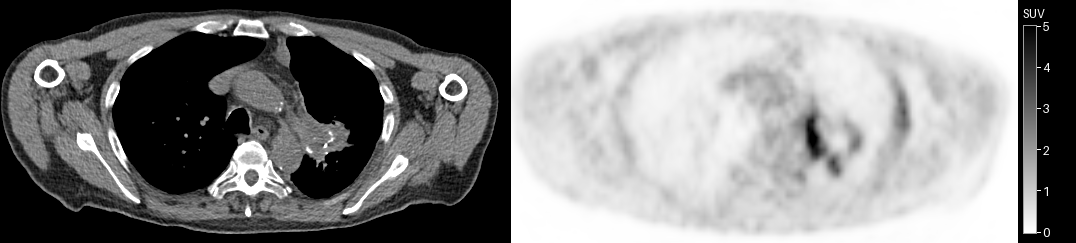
[18F]FDG PET/CT, axial view; left: CT; right: PET, darker meaning more uptake.
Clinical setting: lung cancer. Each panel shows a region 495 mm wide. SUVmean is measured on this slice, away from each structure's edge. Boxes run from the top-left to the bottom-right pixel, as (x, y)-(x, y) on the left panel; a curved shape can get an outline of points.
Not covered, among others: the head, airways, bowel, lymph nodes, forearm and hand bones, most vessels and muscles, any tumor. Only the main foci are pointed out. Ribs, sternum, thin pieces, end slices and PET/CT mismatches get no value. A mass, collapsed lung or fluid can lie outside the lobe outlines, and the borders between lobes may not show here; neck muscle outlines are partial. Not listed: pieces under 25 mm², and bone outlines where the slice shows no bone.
Chest.
[{"structure": "left lower lobe", "location": "(292, 142)-(375, 196)", "uptake": "SUVmean 0.7"}, {"structure": "left upper lobe", "location": "(288, 37)-(382, 144)", "uptake": "SUVmean 0.4"}, {"structure": "right upper lobe", "location": "(114, 32)-(262, 193)", "uptake": "SUVmean 0.4"}, {"structure": "aorta", "location": "(235, 71)-(282, 111) and (272, 128)-(302, 173)", "uptake": "SUVmean 1.5"}, {"structure": "left deep back muscles", "location": "(254, 194)-(291, 216)", "uptake": "SUVmean 0.9"}, {"structure": "right deep back muscles", "location": "(209, 192)-(243, 214)", "uptake": "SUVmean 0.8"}, {"structure": "left humerus", "location": "(439, 74)-(466, 100)", "uptake": "SUVmean 1.0"}, {"structure": "right humerus", "location": "(34, 59)-(64, 87)", "uptake": "SUVmean 0.9"}, {"structure": "left scapula", "location": "outline (400, 154) (407, 158) (405, 168) (378, 184) (354, 211) (345, 213) (344, 210) (356, 204)", "uptake": "SUVmean 1.0"}, {"structure": "right scapula", "location": "outline (78, 133) (90, 134) (101, 157) (121, 184) (138, 201) (123, 192) (93, 152) (83, 150) (79, 146)", "uptake": "SUVmean 1.0"}, {"structure": "sternum", "location": "(233, 20)-(267, 37)"}, {"structure": "vertebrae (parts of two levels)", "location": "(235, 141)-(267, 160) and outline (238, 163) (262, 166) (265, 177) (287, 194) (278, 197) (267, 190) (246, 193) (237, 188) (215, 197) (215, 189) (237, 176) and (246, 206)-(250, 214)", "uptake": "SUVmean 1.2"}, {"structure": "right ribs", "location": "(127, 48)-(151, 62) and (106, 85)-(119, 107) and (109, 132)-(128, 171) and (209, 163)-(235, 193)"}, {"structure": "left ribs", "location": "(302, 28)-(313, 34) and (354, 54)-(373, 68) and (380, 86)-(391, 102) and (383, 115)-(393, 142) and (267, 165)-(282, 183)"}]
There is a focus of increased uptake in the chest, left of the midline, next to the aorta (peak above SUV 5, the top of the scale), at (293, 113)-(314, 158). A focus of increased uptake lies in the left lung field, in or next to the left lower lobe, at (318, 158)-(327, 172); peak SUV 3.8 in this picture. Focal uptake in the chest, left of the midline, next to a left rib, at (390, 107)-(394, 117): peak SUV 3.3 in this picture.